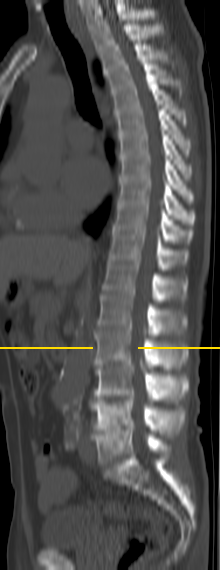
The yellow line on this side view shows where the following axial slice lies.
Level: L2.
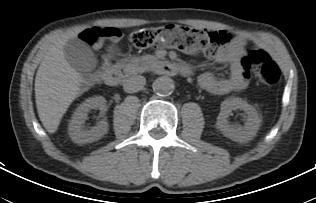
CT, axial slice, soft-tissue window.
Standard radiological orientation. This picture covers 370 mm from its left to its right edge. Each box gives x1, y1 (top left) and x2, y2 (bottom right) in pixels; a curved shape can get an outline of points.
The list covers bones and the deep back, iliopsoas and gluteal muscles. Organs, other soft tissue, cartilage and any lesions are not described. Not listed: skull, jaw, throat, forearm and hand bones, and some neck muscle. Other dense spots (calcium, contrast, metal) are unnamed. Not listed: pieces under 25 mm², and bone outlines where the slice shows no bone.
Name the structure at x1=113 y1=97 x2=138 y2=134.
Right psoas.
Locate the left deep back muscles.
At x1=161 y1=149 x2=226 y2=183.
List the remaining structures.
Left 11th rib: x1=266 y1=129 x2=276 y2=140
Right 11th rib: x1=34 y1=123 x2=43 y2=134
Left psoas: x1=181 y1=104 x2=201 y2=140
Right deep back muscles: x1=85 y1=148 x2=151 y2=182
L2 vertebra: outline 152,101 167,102 175,108 174,134 194,149 177,144 160,145 157,151 156,177 152,175 155,150 150,143 130,142 117,147 138,134 142,111